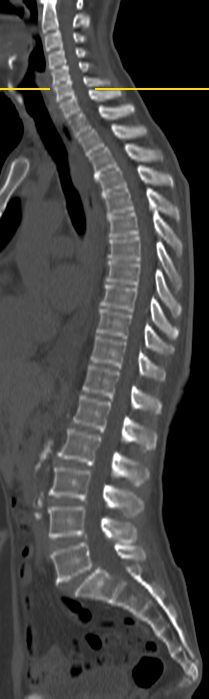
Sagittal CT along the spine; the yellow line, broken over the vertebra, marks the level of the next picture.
The line crosses the C6 vertebral body.
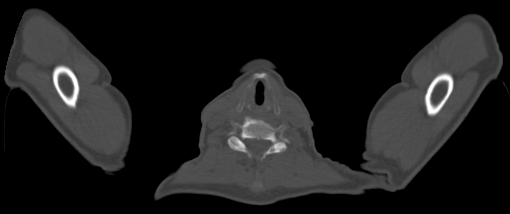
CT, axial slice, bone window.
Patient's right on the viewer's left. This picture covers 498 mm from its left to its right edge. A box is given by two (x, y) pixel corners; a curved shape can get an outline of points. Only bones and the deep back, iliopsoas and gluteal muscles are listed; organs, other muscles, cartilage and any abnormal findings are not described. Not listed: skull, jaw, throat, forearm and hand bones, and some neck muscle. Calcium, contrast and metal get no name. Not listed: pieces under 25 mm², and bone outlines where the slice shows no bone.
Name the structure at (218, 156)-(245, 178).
Right deep back muscles (part).
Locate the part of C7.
At (228, 136)-(243, 146).
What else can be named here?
Left humerus: (424, 71)-(453, 116)
Right humerus: (52, 64)-(79, 109)
C6 vertebra: (234, 118)-(288, 157) and (229, 144)-(247, 152)
Left deep back muscles (part): (264, 159)-(288, 183)